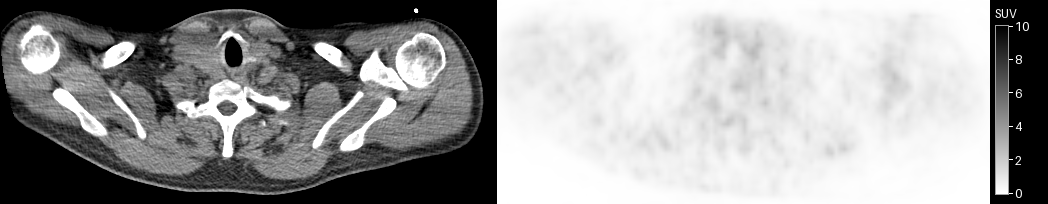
18F-FDG PET/CT, axial view; left: CT; right: PET, darker meaning more uptake.
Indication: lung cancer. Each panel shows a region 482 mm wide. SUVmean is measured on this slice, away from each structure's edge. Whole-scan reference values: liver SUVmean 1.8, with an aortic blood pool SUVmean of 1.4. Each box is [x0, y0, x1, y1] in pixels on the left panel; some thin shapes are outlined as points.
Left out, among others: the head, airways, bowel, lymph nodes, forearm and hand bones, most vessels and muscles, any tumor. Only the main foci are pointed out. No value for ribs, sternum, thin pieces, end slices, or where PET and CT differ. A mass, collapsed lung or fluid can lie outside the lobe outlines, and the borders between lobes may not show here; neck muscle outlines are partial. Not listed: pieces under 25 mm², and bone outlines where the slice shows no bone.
Level of the thoracic inlet.
Left thyroid lobe at [250, 56, 257, 62]. Right thyroid lobe: [212, 54, 220, 64]. The left deep back muscles are at [237, 119, 268, 154], SUVmean about 1.1. Right deep back muscles [186, 118, 220, 149]: SUVmean about 0.9. The left clavicle is at [314, 43, 344, 66], SUVmean about 0.7. Right clavicle [97, 42, 134, 67]: SUVmean about 1.1. Left humerus [396, 33, 445, 87]: SUVmean about 0.7. Right humerus, [20, 25, 60, 74], SUVmean about 0.9. Left scapula, [360, 49, 407, 91] and outline 385,95 395,101 394,109 368,127 359,146 350,150 341,149 343,140 377,111 and outline 360,95 362,95 357,101 327,129 322,142 318,146 314,146 314,140 321,128 336,113, SUVmean about 1.1. Right scapula outline 59,88 67,90 106,133 98,135 88,131 74,112 54,98 52,93 and [116, 99, 143, 137]: SUVmean about 0.7. The vertebrae (parts of two levels) are at [211, 79, 239, 92] and outline 241,92 256,112 244,115 234,124 230,138 231,154 224,155 224,130 220,121 211,114 189,117 188,113 210,101 211,93 222,98, SUVmean about 1.4. Right rib at [177, 101, 194, 111]. The left rib is at [250, 91, 288, 109].